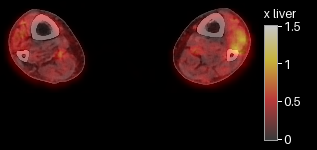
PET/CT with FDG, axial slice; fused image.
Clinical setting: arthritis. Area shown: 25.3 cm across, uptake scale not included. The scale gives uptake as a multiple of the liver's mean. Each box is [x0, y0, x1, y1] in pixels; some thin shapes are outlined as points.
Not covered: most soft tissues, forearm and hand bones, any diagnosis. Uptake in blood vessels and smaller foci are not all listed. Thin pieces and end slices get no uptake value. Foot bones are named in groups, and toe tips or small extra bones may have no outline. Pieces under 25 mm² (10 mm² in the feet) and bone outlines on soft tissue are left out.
Lower legs.
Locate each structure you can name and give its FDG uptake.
Left fibula at [227, 49, 237, 60]. Right fibula: [17, 49, 28, 60]. The left tibia is at [197, 12, 225, 37], mean uptake 0.2 times the liver's. The right tibia is at [31, 13, 59, 40], mean uptake 0.1 times the liver's.